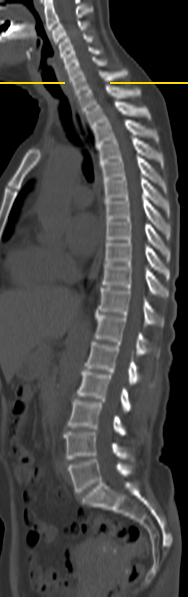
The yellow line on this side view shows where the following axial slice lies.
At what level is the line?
Level: C7.
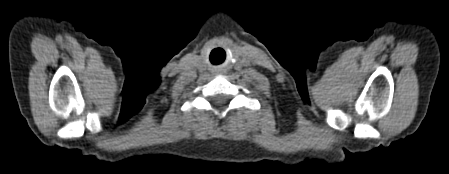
CT, axial slice, soft-tissue window.
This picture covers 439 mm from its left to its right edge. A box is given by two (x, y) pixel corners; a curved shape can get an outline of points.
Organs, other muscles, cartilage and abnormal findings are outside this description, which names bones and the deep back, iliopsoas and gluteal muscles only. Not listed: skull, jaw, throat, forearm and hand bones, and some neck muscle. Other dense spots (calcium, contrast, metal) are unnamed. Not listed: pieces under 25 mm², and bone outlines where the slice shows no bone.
C7 at (194, 78)-(248, 96) and (229, 98)-(243, 108) and (195, 101)-(210, 108). Part of T1 at (237, 95)-(259, 108) and (181, 98)-(206, 109). The left clavicle is at (328, 110)-(350, 128). Right clavicle: (87, 114)-(99, 129). Left humerus: (356, 66)-(393, 121). Right humerus: (49, 65)-(83, 118). Left scapula at (355, 113)-(377, 136). Right scapula at (59, 109)-(87, 136). The left paraspinal muscles (part) are at (226, 110)-(253, 136). Right paraspinal muscles (part) at (186, 110)-(213, 134).